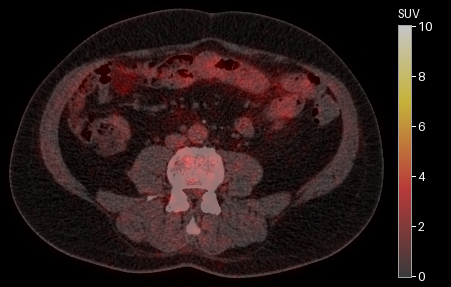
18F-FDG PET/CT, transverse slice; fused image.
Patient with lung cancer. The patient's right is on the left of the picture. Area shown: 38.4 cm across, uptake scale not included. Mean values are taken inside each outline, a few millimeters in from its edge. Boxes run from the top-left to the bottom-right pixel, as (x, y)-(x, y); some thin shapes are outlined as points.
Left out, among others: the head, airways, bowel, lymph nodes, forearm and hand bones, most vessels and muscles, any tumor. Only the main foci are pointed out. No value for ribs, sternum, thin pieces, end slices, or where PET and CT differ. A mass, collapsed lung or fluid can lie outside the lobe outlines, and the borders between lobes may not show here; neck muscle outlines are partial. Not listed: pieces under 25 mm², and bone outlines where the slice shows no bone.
Abdomen.
Aorta (188, 125)-(207, 142): mean SUV 1.7. IVC at (165, 134)-(185, 147). The left paraspinal muscles are at (202, 205)-(262, 252), mean SUV 0.7. Right paraspinal muscles, (119, 203)-(185, 248), mean SUV 0.8. Left psoas muscle (223, 152)-(259, 195): mean SUV 0.8. Right psoas muscle (132, 146)-(168, 191): mean SUV 0.7. Vertebrae (parts of two levels) (166, 148)-(222, 213) and (174, 200)-(187, 210) and (202, 200)-(213, 211) and (188, 220)-(199, 233): mean SUV 1.7.